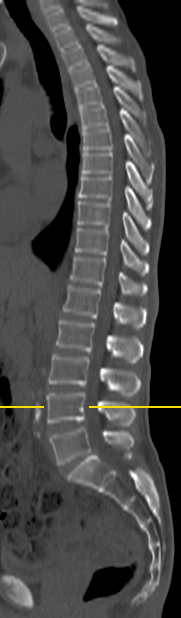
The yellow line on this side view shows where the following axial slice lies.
Level: L4.
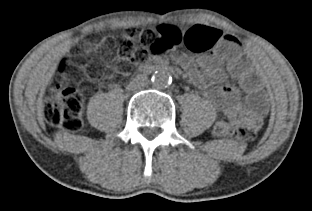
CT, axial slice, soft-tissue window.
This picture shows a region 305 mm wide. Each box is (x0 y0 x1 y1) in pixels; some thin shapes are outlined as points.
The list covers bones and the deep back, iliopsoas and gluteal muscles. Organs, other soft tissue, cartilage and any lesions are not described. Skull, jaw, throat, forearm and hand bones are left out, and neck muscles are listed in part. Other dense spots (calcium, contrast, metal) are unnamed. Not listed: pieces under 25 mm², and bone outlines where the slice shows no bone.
The L4 vertebra is at outline 143,90 157,90 171,98 174,128 191,144 178,142 172,145 169,142 155,146 148,176 144,174 146,155 141,143 118,136 126,128 130,98. Left deep back muscles at (155 147 217 190). The right deep back muscles are at (81 144 143 188). Left psoas: (180 94 212 136). Right psoas: (87 89 123 131).